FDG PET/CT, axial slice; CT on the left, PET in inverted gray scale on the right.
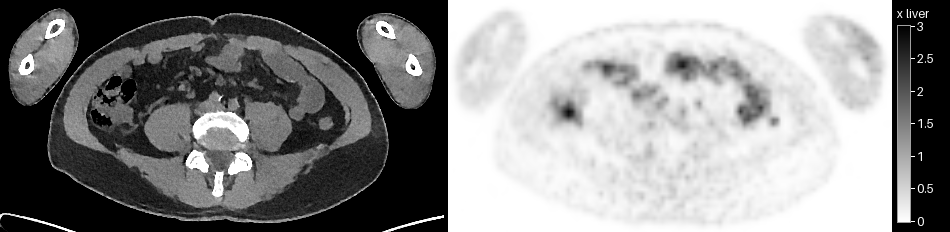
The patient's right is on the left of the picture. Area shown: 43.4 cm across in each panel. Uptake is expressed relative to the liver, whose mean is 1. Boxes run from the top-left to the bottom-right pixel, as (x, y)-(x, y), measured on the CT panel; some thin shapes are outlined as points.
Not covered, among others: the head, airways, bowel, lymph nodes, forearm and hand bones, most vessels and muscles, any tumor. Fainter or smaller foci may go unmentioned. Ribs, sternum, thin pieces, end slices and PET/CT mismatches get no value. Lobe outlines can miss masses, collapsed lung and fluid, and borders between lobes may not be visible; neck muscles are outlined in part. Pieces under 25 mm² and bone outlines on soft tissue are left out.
Lower abdomen, at the iliac crests.
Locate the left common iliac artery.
At (228, 98)-(238, 109).
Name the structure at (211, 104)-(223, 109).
Left common iliac vein.
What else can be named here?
Right deep back muscles: (147, 163)-(210, 205); mean uptake 0.3 times the liver's
Left deep back muscles: (228, 161)-(293, 206); mean uptake 0.3 times the liver's
Vertebrae (parts of two levels): (195, 112)-(247, 136) and (185, 151)-(202, 167) and (235, 152)-(253, 168) and (189, 158)-(205, 170) and (229, 160)-(248, 173) and (212, 172)-(221, 194)
Left psoas: (247, 104)-(289, 148); mean uptake 0.4 times the liver's
Right common iliac artery: (208, 92)-(221, 103)
Right psoas: (147, 106)-(190, 149); mean uptake 0.3 times the liver's
Right common iliac vein: (197, 103)-(209, 112)
There is increased uptake outside the named organs at (115, 106)-(125, 117), (228, 60)-(240, 68) and (156, 65)-(162, 70) (highest among them: peak uptake 2.9 times the liver's mean).